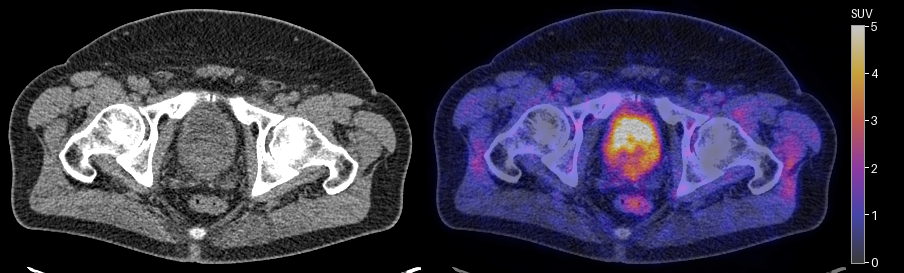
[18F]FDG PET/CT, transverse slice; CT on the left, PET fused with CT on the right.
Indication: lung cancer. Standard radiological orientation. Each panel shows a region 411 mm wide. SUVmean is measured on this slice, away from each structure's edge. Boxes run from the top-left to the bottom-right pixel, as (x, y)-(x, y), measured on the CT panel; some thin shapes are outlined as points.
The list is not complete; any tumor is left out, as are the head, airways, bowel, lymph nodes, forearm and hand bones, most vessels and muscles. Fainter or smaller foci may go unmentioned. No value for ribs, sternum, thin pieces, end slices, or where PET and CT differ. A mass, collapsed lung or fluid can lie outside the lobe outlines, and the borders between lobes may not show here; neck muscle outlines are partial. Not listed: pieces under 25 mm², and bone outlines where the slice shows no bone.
Pelvic level.
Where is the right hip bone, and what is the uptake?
Outline (184, 91) (205, 91) (208, 97) (201, 98) (180, 118) (164, 117) (157, 122) (151, 184) (143, 186) (116, 158) (149, 138) (149, 121) (140, 107) (176, 98); SUVmean 1.0.
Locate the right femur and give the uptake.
At (59, 104)-(144, 181); SUVmean 0.7.
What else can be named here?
Left hip bone around the acetabulum: outline (237, 96) (253, 107) (282, 116) (279, 123) (266, 131) (265, 147) (297, 171) (289, 180) (259, 195) (252, 195) (258, 170) (258, 131) (251, 124) (238, 120) (223, 98); SUVmean 0.9
Right gluteus maximus: (38, 174)-(172, 241); SUVmean 0.7
Left gluteus maximus: (220, 185)-(368, 246); SUVmean 0.8
Urinary bladder: (179, 106)-(235, 177); peak above SUV 5, the top of the scale
Left femoral artery: (289, 91)-(299, 101)
Coccyx or lowest sacrum: (190, 228)-(205, 238)
Right femoral artery: (127, 76)-(137, 86)
Right femoral vein: (136, 78)-(149, 93)
Left femoral vein: (273, 93)-(288, 106)
Left iliopsoas: (295, 96)-(336, 133); SUVmean 1.3
Right iliopsoas: (93, 78)-(125, 98); SUVmean 0.8
Left femur: (269, 117)-(357, 193); SUVmean 0.6
On PET there is increased uptake at (187, 117)-(228, 150), in or next to the urinary bladder (peak above SUV 5, the top of the scale).